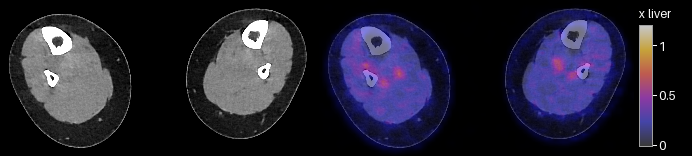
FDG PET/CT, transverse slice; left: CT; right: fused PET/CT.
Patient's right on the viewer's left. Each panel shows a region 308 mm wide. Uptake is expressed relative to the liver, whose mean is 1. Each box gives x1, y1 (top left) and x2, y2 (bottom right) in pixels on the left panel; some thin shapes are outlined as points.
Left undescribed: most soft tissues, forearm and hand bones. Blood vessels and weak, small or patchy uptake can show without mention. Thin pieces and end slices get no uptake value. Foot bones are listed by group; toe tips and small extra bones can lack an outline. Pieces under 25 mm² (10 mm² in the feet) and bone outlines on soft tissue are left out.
Lower legs.
The left fibula is at x1=258 y1=62 x2=270 y2=80. Right fibula at x1=45 y1=70 x2=58 y2=86. Left tibia x1=241 y1=19 x2=268 y2=49: mean uptake 0.1 times the liver's. The right tibia is at x1=42 y1=25 x2=72 y2=55, mean uptake 0.1 times the liver's.